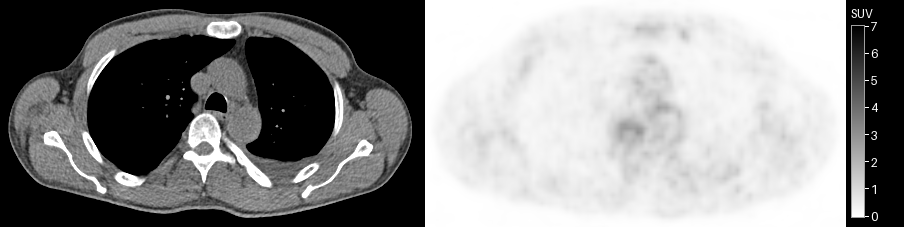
PET/CT with FDG, axial slice; left: CT; right: PET, darker meaning more uptake.
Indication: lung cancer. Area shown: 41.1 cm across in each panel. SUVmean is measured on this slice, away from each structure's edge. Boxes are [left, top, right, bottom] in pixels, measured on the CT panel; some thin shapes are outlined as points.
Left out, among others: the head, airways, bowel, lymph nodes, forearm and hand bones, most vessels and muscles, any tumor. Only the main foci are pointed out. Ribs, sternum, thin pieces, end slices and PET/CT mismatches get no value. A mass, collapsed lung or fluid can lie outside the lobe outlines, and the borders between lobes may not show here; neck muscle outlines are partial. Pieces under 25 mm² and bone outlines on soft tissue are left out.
Chest.
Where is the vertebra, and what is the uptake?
At [183, 113, 234, 180]; SUVmean 2.1.
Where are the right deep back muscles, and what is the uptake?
At [164, 163, 199, 194]; SUVmean 0.5.
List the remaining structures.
Left scapula: outline 362,140 372,146 367,155 351,158 330,181 313,189 306,197 302,197 302,193 309,186 319,185 330,178; SUVmean 0.9
Right lower lobe: [118, 164, 152, 174]
Right ribs: [87, 52, 112, 92] and [83, 133, 102, 162] and [116, 172, 143, 185]
Left ribs: [335, 86, 342, 134] and outline 223,138 241,151 265,176 269,185 263,185 253,179 and [293, 164, 317, 182]
Right scapula: outline 50,131 58,134 77,168 93,177 105,189 104,192 99,191 92,180 81,175 73,167 61,148 44,142 44,135; SUVmean 1.1
Left upper lobe: [246, 38, 334, 159]; SUVmean 0.4
Aorta: [210, 58, 245, 97] and [227, 107, 260, 143]; SUVmean 1.2
Sternum: [208, 21, 240, 37]
Left deep back muscles: [209, 164, 242, 194]; SUVmean 0.7
Right upper lobe: [89, 36, 232, 166]; SUVmean 0.4